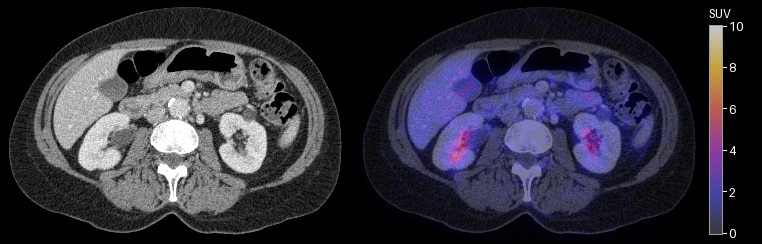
FDG PET/CT, axial view; CT on the left, PET fused with CT on the right.
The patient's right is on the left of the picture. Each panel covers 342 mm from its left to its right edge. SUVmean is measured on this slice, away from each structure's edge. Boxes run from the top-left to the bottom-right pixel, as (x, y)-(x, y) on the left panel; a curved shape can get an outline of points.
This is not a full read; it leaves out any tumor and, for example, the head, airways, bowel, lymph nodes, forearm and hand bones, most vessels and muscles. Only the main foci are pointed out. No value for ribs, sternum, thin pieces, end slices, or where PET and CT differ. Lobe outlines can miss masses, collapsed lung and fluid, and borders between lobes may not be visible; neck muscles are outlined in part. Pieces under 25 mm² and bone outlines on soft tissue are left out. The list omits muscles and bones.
The slice passes through the abdomen.
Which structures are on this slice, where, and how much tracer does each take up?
[{"structure": "gallbladder", "location": "(99, 76)-(126, 100)", "uptake": "SUVmean about 2.2, above the liver"}, {"structure": "left kidney", "location": "(219, 113)-(266, 172)", "uptake": "SUVmean about 1.7, similar to the liver"}, {"structure": "right kidney", "location": "(78, 113)-(129, 169)", "uptake": "SUVmean about 2.3, above the liver"}, {"structure": "liver", "location": "(53, 50)-(124, 149)", "uptake": "SUVmean about 1.9"}, {"structure": "pancreas", "location": "(141, 84)-(180, 103)"}, {"structure": "spleen", "location": "(281, 119)-(298, 144)"}, {"structure": "stomach", "location": "(156, 45)-(244, 89)", "uptake": "SUVmean about 0.7, well below the liver"}, {"structure": "aorta", "location": "(168, 98)-(189, 117)", "uptake": "SUVmean about 1.3, below the liver"}, {"structure": "inferior vena cava", "location": "(145, 107)-(164, 121)"}]
Increased uptake in or close to the left kidney lies at (232, 144)-(238, 148); peak SUV 4.5 in this picture. Increased uptake in or close to the right kidney lies at (96, 132)-(112, 160); peak SUV 5.3 in this picture.